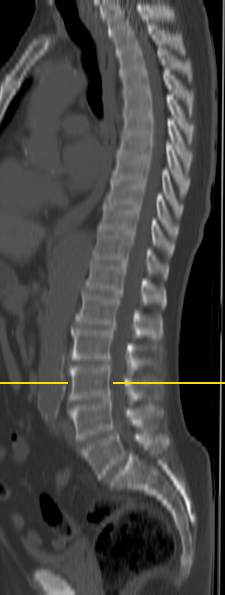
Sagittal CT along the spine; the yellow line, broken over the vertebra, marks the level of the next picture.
The slice is at L3.
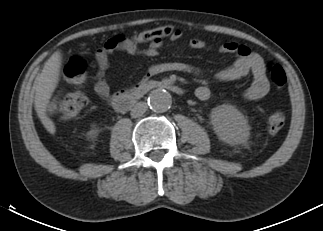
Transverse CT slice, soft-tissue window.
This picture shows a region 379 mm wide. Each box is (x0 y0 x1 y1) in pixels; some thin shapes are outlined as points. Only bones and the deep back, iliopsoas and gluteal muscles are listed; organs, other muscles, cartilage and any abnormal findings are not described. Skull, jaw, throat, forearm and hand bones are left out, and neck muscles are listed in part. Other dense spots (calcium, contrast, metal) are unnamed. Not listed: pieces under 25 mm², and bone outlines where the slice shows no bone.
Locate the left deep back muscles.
At (165 163 218 202).
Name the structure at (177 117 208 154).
Left psoas.
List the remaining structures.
L3 vertebra: outline 149,117 162,117 172,125 175,149 180,154 173,156 171,163 161,171 161,195 157,169 153,165 132,164 119,168 135,156 133,131 138,122
Right psoas: (110 119 130 159)
Right deep back muscles: (99 171 155 203)